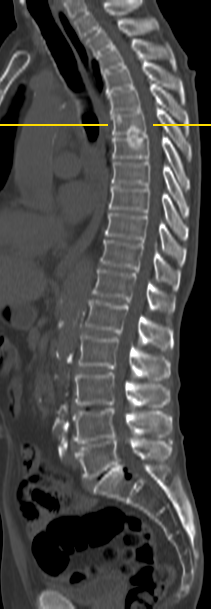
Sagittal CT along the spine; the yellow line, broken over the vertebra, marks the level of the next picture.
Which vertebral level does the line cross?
The line runs through the body of T6.
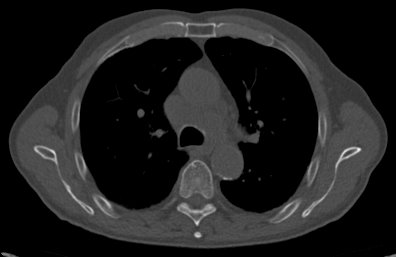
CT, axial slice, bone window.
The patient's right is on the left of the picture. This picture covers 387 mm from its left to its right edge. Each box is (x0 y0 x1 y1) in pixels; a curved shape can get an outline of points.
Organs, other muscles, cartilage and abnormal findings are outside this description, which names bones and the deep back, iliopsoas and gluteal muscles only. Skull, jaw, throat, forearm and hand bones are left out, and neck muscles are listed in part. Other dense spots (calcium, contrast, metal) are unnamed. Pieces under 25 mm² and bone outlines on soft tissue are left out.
| Structure | Location |
|---|---|
| part of T5 | (195 232 201 237) |
| T6 vertebra | (179 159 212 198) and (178 204 215 225) |
| left 3rd rib | (267 35 306 74) |
| left 4th rib | (318 113 326 146) |
| left 5th rib | (307 159 318 186) |
| left 6th rib | (268 199 298 223) |
| right 3rd rib | (98 35 132 64) |
| right 4th rib | (71 101 80 132) |
| right 5th rib | (74 153 86 180) |
| right 6th rib | (93 195 118 217) |
| sternum | (183 22 218 36) |
| left scapula | outline 352,146 359,147 360,151 339,163 332,187 328,193 307,215 303,216 303,211 327,191 333,180 335,164 340,154 343,150 |
| right scapula | outline 36,145 45,146 55,152 64,181 78,199 92,208 93,213 87,212 70,195 58,177 56,165 35,152 33,148 |
| left deep back muscles | (202 215 237 235) |
| right deep back muscles | (155 213 190 234) |